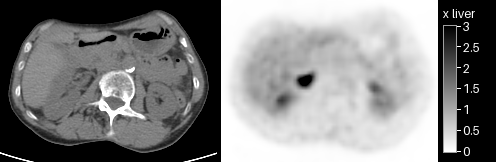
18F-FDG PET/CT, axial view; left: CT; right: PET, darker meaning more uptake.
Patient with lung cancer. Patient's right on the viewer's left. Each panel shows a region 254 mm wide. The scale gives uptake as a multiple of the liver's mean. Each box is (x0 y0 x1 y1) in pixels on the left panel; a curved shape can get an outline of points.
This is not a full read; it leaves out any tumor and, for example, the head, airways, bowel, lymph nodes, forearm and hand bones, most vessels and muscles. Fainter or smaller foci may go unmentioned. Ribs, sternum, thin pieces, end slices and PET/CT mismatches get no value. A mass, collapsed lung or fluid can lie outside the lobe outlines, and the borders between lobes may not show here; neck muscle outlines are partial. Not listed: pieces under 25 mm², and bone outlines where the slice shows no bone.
The slice passes through the abdomen.
Anatomy and uptake:
Gallbladder: (55 44 69 53)
Left kidney: (146 78 177 117); mean uptake 1.4 times the liver's
Right kidney: (44 70 77 118); mean uptake 1.5 times the liver's
Liver: (22 27 75 107) and (79 31 108 39); here 1.0 times the whole liver's mean
Pancreas: (92 45 112 57)
Stomach: (128 27 172 54); mean uptake 0.4 times the liver's
Aorta: (120 57 135 70)
Inferior vena cava: (95 59 112 69)
Left deep back muscles: (115 118 163 145); mean uptake 0.4 times the liver's
Right deep back muscles: (58 111 107 138); mean uptake 0.4 times the liver's
Left psoas: (133 84 142 109)
Right psoas: (84 81 96 99)
Vertebra: (93 72 143 124); mean uptake 0.6 times the liver's
Right ribs: (25 44 29 51) and (18 62 23 68) and (16 86 19 95) and (27 112 35 118)
Left ribs: (181 39 186 45) and (187 55 192 62) and (193 78 198 87)
On PET there is increased uptake at (57 96 64 103), in or next to the right kidney (peak uptake 2.4 times the liver's mean).
Further areas of uptake in the abdomen or pelvis: (76 74 92 86); peak above 3 times the liver's mean, the top of the scale.